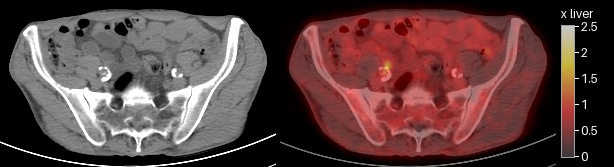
PET/CT with FDG, axial view; CT on the left, PET fused with CT on the right.
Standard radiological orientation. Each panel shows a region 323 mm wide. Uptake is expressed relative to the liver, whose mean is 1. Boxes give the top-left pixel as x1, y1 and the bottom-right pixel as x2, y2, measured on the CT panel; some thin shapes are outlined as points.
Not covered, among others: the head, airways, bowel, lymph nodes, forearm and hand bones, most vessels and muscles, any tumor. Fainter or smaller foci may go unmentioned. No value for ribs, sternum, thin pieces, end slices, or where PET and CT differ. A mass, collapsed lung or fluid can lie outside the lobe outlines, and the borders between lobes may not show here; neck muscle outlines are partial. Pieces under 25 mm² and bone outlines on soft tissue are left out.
The slice passes through the pelvis.
Structures:
Left iliac artery: x1=172 y1=69 x2=182 y2=77
Right iliac artery: x1=99 y1=66 x2=109 y2=78
Left iliac vein: x1=171 y1=78 x2=185 y2=87
Right iliac vein: x1=91 y1=78 x2=102 y2=86
Left deep back muscles: x1=143 y1=137 x2=167 y2=152; mean uptake 0.4 times the liver's
Right deep back muscles: x1=108 y1=136 x2=133 y2=153; mean uptake 0.4 times the liver's
Left gluteus maximus: outline 243,103 243,118 231,134 194,150 182,149 200,131 223,119; mean uptake 0.3 times the liver's
Right gluteus maximus: outline 43,115 83,139 89,150 73,149 55,138 48,131; mean uptake 0.4 times the liver's
Left gluteus medius: outline 250,37 261,50 262,65 258,75 234,102 209,122 202,124 202,118 210,104 245,66 247,41; mean uptake 0.4 times the liver's
Right gluteus medius: outline 16,59 22,61 33,78 66,106 74,118 73,127 66,126 50,114 14,76 12,63; mean uptake 0.4 times the liver's
Left gluteus minimus: outline 241,31 247,37 243,64 237,74 219,88 235,62
Right gluteus minimus: outline 25,44 27,45 33,65 47,84 40,82 30,73 24,54
Left iliopsoas: x1=177 y1=35 x2=227 y2=84; mean uptake 0.4 times the liver's
Right iliopsoas: x1=44 y1=53 x2=98 y2=87; mean uptake 0.4 times the liver's
Left ilium: outline 233,18 242,21 238,30 234,63 213,90 191,133 177,143 175,134 191,97 191,89 212,79 226,59; mean uptake 0.7 times the liver's
Right ilium: outline 31,26 36,27 41,59 47,72 63,86 82,90 87,106 103,135 102,144 96,145 86,137 64,97 37,70 30,45 23,34; mean uptake 0.8 times the liver's
Sacrum: x1=84 y1=88 x2=190 y2=148; mean uptake 0.7 times the liver's